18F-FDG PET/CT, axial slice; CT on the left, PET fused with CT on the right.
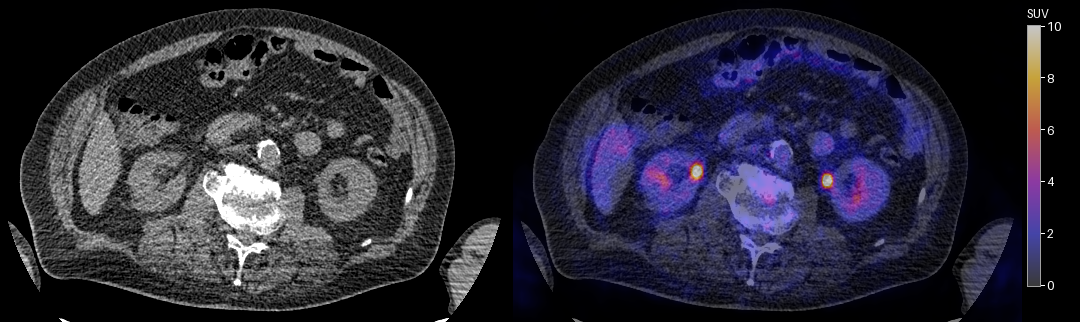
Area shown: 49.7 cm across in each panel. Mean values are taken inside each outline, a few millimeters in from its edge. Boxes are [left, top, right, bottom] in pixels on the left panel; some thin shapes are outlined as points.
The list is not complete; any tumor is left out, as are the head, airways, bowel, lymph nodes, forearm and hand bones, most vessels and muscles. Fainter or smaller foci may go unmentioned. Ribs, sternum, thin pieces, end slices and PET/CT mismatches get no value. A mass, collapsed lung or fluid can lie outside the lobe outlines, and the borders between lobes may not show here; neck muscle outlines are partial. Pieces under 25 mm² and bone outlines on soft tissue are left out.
The slice passes through the abdomen.
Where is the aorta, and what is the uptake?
At [256, 140, 280, 170]; SUVmean 2.1.
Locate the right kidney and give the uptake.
At [129, 151, 185, 210]; SUVmean 2.8.
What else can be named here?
Left psoas: [286, 188, 301, 237]; SUVmean 0.4
Liver: [79, 112, 120, 214]; SUVmean 2.0
Left deep back muscles: [247, 251, 328, 291]; SUVmean 0.6
Left ribs: [407, 188, 411, 200] and [363, 240, 369, 245]
Left kidney: [318, 157, 377, 220]; SUVmean 2.5
Right psoas: [181, 178, 212, 227]; SUVmean 0.9
Vertebrae (parts of two levels): [220, 167, 279, 199] and outline 214,193 219,194 220,208 226,208 233,216 242,219 255,216 257,220 264,220 279,214 278,227 266,235 249,227 236,229 220,216 and outline 228,236 238,240 243,246 253,243 262,243 266,246 259,252 246,254 239,271 239,284 234,284 239,270 239,253 228,245; SUVmean 1.8
Right deep back muscles: [144, 237, 234, 281]; SUVmean 0.6
Increased uptake in or close to the left kidney lies at [308, 172, 320, 188] and [339, 181, 349, 205]; brightest of these: peak above SUV 10, the top of the scale. On PET there is increased uptake at [135, 170, 155, 187] and [176, 161, 190, 181], in or next to the right kidney (highest among them: peak above SUV 10, the top of the scale).